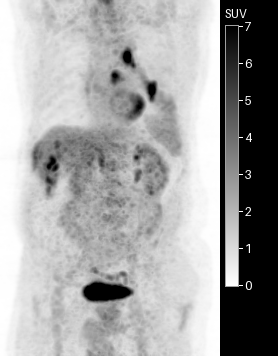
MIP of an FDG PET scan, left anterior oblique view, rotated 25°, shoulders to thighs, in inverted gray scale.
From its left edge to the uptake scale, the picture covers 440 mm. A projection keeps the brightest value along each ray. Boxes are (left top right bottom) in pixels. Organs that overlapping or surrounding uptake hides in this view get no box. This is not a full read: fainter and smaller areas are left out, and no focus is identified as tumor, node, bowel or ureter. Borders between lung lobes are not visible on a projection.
Right thyroid lobe, (89 4 105 35), projected value about SUV 2.6. Heart, (82 77 147 134), peak over SUV 7, where the scale ends. The spleen is at (136 109 183 161), projected value about SUV 2.5. Liver (32 125 131 195): projected value about SUV 3.2. Left kidney, (128 142 172 198), peak SUV 6.4 in this picture. Right kidney (65 144 104 209): peak SUV 4.8 in this picture. Urinary bladder (80 278 135 305): peak over SUV 7, where the scale ends.
A focus of increased uptake lies in the chest, left of the midline, at (119 47 136 69); peak over SUV 7, where the scale ends. A focus of increased uptake lies in the left lung field, in or next to the left lower lobe, at (143 79 158 102); peak over SUV 7, where the scale ends. There is a focus of increased uptake in the chest, near the midline (peak over SUV 7, where the scale ends), at (109 70 125 85). Focal uptake in the lower neck, left of the midline, at (101 0 113 8): peak SUV 5.0 in this picture.
Further areas of uptake project over the abdomen or pelvis at (43 154 57 176), (94 146 105 168), (44 175 55 192) and (86 160 92 167); brightest of these: peak over SUV 7, where the scale ends.